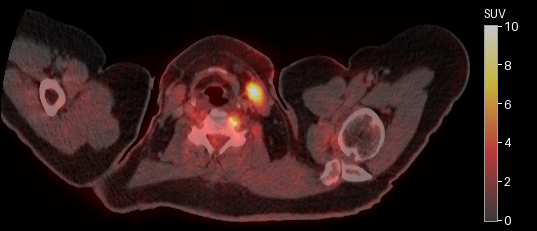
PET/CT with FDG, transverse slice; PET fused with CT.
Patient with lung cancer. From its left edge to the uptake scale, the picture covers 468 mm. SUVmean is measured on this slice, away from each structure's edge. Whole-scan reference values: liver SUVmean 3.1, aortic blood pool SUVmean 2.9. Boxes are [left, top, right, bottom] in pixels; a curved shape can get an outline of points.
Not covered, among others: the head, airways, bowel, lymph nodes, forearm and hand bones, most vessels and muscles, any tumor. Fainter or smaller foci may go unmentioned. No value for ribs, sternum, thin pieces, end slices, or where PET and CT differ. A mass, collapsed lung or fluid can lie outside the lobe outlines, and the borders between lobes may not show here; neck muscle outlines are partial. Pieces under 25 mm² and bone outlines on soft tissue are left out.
Middle of the neck.
Outlined structures:
Left paraspinal muscles (part): [221, 148, 243, 175]; mean SUV 1.6
Right paraspinal muscles (part): [183, 152, 203, 169]; mean SUV 1.6
Left clavicle: [319, 159, 340, 184]; mean SUV 1.7
Left humerus: [338, 108, 384, 162]; mean SUV 1.0
Right humerus: [40, 80, 64, 116]; mean SUV 1.3
Left scapula: [339, 160, 370, 182]; mean SUV 1.2
Cervical vertebrae (parts of two levels): [212, 110, 225, 115] and [189, 116, 245, 154]; mean SUV 2.9 outside the focus
A focus of increased uptake lies in the middle of the neck, left of the midline, in front of the spine, at [246, 81, 263, 105]; peak above the display maximum of SUV 10. There is a focus of increased uptake at the edge of the spine (SUV up to 6.4 here), at [229, 115, 240, 130]. Uptake next to a vertebra can come from degenerative change or muscle, though infection, inflammation or a tumor can look alike.